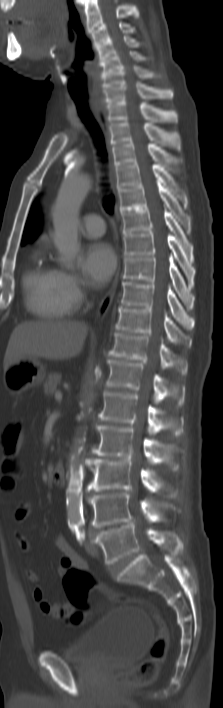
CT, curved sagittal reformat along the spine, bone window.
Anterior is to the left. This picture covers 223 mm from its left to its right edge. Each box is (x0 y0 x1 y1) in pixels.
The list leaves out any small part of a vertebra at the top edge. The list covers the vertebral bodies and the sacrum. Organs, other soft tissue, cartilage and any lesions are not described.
C2 at (84 0 103 32) (only partly shown). C3: (92 27 108 44). C4 at (98 42 113 57). The C5 vertebra is at (103 58 119 71). C6: (104 72 122 85). C7: (106 87 124 101). The T1 vertebra is at (109 102 125 119). T2 at (110 123 130 141). T3 at (112 144 134 163). The T4 vertebra is at (115 165 141 185). T5 at (118 188 145 209). The T6 vertebra is at (123 210 151 230). The T7 vertebra is at (124 234 154 254). The T8 vertebra is at (125 258 155 281). T9: (123 283 153 305). The T10 vertebra is at (117 309 151 332). T11: (112 336 147 359). T12: (109 363 142 389). L1 at (103 393 136 422). L2: (98 426 131 455). L3: (89 459 130 488). L4 at (92 494 129 525). L5: (97 525 137 560). The sacrum and coccyx are at (117 552 197 695).